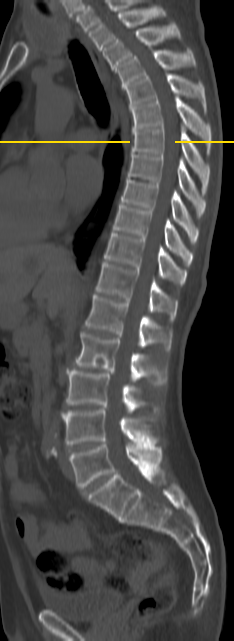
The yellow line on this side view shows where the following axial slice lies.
The line crosses the T7 vertebral body.
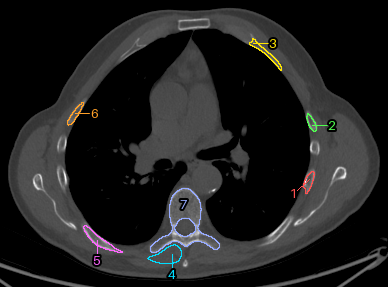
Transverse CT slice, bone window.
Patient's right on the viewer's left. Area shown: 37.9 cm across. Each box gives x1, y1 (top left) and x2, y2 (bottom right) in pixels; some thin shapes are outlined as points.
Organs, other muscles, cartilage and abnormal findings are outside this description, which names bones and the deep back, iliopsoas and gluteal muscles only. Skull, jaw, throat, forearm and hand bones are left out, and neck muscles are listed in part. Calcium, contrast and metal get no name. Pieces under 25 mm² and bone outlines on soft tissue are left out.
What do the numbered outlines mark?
1: left 6th rib
2: left 4th rib
3: left 3rd rib
4: right deep back muscles
5: right 7th rib
6: right 4th rib
7: T7 vertebra
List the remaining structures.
Left 5th rib: x1=310 y1=142 x2=319 y2=155
Left 7th rib: x1=258 y1=218 x2=291 y2=246
Right 3rd rib: x1=118 y1=40 x2=141 y2=62
Right 5th rib: x1=57 y1=137 x2=65 y2=152
Right 6th rib: x1=57 y1=167 x2=66 y2=192
Sternum: x1=177 y1=18 x2=210 y2=30
Left scapula: outline 339,166 346,170 346,176 336,180 329,187 323,203 307,219 294,225 297,219 306,216 323,200 332,175
Right scapula: outline 38,173 42,177 44,189 55,203 58,214 66,221 74,224 75,229 60,219 49,197 43,191 34,187 33,177
Left deep back muscles: x1=190 y1=245 x2=224 y2=262